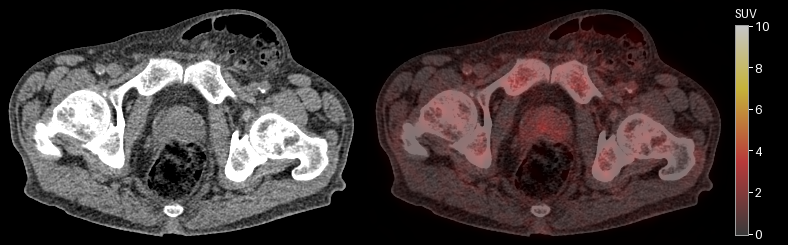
PET/CT with FDG, axial slice; left: CT; right: fused PET/CT.
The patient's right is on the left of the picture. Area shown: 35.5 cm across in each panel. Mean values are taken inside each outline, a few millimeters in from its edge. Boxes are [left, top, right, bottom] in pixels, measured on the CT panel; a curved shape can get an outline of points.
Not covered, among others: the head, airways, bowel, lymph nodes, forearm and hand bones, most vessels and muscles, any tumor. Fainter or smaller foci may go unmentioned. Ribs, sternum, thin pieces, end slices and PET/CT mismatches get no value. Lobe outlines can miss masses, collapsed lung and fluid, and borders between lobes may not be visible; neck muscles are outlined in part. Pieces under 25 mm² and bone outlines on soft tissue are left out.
The slice passes through the pelvis.
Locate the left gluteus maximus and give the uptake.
At [193, 182, 310, 225]; SUVmean 0.6.
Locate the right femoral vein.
At [108, 63, 119, 76].
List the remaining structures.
Left iliopsoas: [270, 91, 309, 127]; SUVmean 0.7
Left acetabulum and ischium: [225, 132, 265, 182]; SUVmean 1.2
Left femoral artery: [259, 82, 270, 93]
Coccyx or lowest sacrum: [165, 205, 182, 216]
Left femoral vein: [246, 83, 258, 93]
Left pubic bone: [185, 60, 232, 102]; SUVmean 1.8
Left femur: [249, 113, 327, 180]; SUVmean 1.0
Right acetabulum, ischium and pubic bone: outline 151,59 174,61 181,67 181,77 148,96 135,87 129,87 123,93 124,160 119,168 110,167 86,144 117,122 117,109 110,93 137,76; SUVmean 1.5
Right femur: [33, 90, 110, 156]; SUVmean 1.1
Right femoral artery: [96, 65, 105, 75]
Right gluteus maximus: [34, 160, 150, 222]; SUVmean 0.6
Right iliopsoas: [66, 68, 95, 85]; SUVmean 0.5